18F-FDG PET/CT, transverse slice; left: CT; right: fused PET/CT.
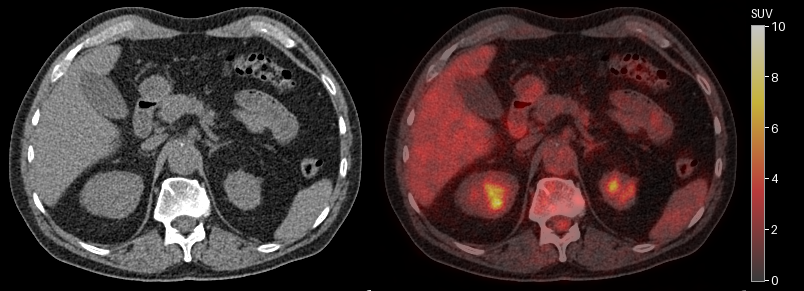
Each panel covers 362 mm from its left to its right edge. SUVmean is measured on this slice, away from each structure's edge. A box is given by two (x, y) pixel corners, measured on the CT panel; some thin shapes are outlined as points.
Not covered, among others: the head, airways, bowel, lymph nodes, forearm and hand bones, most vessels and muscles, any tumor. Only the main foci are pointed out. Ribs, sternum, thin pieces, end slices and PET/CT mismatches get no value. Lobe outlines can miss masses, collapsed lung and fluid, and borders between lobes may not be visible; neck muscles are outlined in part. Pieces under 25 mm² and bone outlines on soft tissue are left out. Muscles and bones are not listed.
Abdominal level.
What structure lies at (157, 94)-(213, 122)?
Pancreas, SUVmean about 1.5, below the liver.
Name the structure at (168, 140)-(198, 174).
Aorta, SUVmean about 1.9, below the liver.
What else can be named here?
Liver: (34, 44)-(119, 205); SUVmean about 2.7
Portal and splenic vein: (176, 108)-(210, 130)
Inferior vena cava: (140, 135)-(164, 150)
Gallbladder: (80, 72)-(127, 117); SUVmean about 1.1, below the liver
Spleen: (274, 178)-(332, 239); SUVmean about 1.7, below the liver
Stomach: (140, 75)-(170, 99); SUVmean about 2.3, similar to the liver
Left adrenal gland: (205, 140)-(227, 154)
Left kidney: (223, 169)-(261, 210); SUVmean about 3.1, similar to the liver
Right adrenal gland: (139, 149)-(149, 156)
Right kidney: (80, 171)-(142, 217); SUVmean about 3.1, similar to the liver
Increased uptake in or close to the left kidney lies at (233, 179)-(243, 192); peak SUV 6.7 in this picture. Increased uptake in or close to the right kidney lies at (109, 182)-(130, 209); peak SUV 8.4 in this picture.